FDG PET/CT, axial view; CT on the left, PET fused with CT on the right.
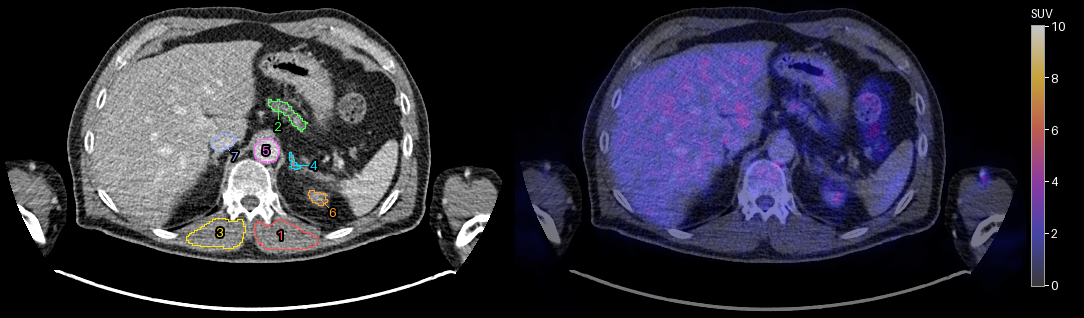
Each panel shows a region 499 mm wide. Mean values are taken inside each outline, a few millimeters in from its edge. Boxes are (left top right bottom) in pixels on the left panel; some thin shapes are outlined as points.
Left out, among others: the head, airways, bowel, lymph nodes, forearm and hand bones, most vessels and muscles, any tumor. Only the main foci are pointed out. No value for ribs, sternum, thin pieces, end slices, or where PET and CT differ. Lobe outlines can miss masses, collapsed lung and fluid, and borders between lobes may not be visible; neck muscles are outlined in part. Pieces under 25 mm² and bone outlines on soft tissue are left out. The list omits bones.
Abdominal level.
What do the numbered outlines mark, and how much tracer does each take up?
1: left deep back muscles, SUVmean 0.8
2: pancreas
3: right deep back muscles, SUVmean 0.8
4: left adrenal gland
5: aorta, SUVmean 1.6
6: left kidney
7: inferior vena cava, SUVmean 2.2
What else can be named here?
Right adrenal gland: (208 152 222 166)
Liver: (94 39 260 225); SUVmean 2.2
Spleen: (340 141 397 215) and (320 176 330 180); SUVmean 1.2
Stomach: (258 52 333 125); SUVmean 1.7
Portal and splenic vein: (335 153 344 166) and (197 110 205 121)